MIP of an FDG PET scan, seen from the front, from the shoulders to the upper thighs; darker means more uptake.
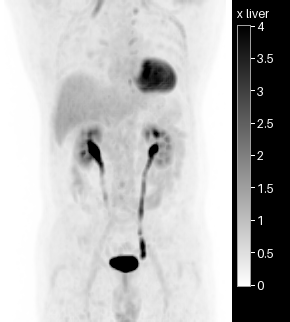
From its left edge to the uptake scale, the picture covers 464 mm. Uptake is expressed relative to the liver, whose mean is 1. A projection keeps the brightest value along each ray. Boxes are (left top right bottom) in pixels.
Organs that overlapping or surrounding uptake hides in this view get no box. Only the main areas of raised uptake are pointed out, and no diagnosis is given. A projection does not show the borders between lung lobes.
Heart, (103 54 177 100), peak above 4 times the liver's mean, the top of the scale. Liver, (52 72 152 150), projected value about 1.1 x the liver's mean. Left kidney (137 121 176 172): peak above 4 times the liver's mean, the top of the scale. Right kidney (70 124 106 180): peak above 4 times the liver's mean, the top of the scale. Urinary bladder, (108 254 139 275), peak above 4 times the liver's mean, the top of the scale.
Focal uptake in the lower neck or upper chest, right of the midline, at (94 0 103 12): peak uptake 1.8 times the liver's mean.
Further increased uptake at (139 239 146 260) and (138 196 143 217) (brightest of these: peak above 4 times the liver's mean, the top of the scale) lies outside the named organs, though on this projection it may overlap them.